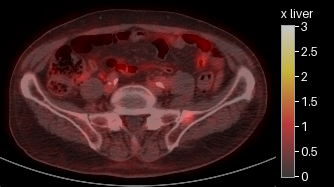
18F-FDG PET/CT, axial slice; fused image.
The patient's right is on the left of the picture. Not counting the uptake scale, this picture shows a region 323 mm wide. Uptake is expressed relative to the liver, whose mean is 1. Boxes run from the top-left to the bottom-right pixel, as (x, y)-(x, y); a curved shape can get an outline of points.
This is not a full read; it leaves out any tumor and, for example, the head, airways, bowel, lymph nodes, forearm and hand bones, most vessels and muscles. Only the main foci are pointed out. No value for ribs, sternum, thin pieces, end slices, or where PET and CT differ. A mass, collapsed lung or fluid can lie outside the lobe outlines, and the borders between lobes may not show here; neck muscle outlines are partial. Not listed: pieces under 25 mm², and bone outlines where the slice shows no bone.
Pelvic level.
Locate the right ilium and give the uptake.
Outline (27, 73) (34, 75) (40, 91) (57, 107) (86, 115) (90, 125) (100, 135) (101, 142) (97, 150) (90, 146) (86, 137) (70, 121) (23, 94) (21, 80); mean uptake 0.4 times the liver's.
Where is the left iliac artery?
At (156, 78)-(168, 88).
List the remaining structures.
Left deep back muscles: (140, 134)-(164, 160); mean uptake 0.3 times the liver's
Left ilium: outline (243, 68) (249, 71) (254, 82) (250, 98) (227, 105) (197, 121) (181, 135) (177, 144) (169, 151) (165, 136) (175, 126) (182, 112) (204, 111) (215, 106) (230, 93); mean uptake 0.4 times the liver's
Left iliac vein: (145, 80)-(161, 94)
Left iliopsoas: (169, 73)-(228, 110); mean uptake 0.3 times the liver's
Right psoas: (81, 79)-(103, 99); mean uptake 0.4 times the liver's
Left gluteus medius: outline (239, 101) (244, 102) (244, 109) (228, 127) (194, 141) (183, 139) (189, 130); mean uptake 0.3 times the liver's
Right iliac artery: (107, 73)-(117, 83)
Right deep back muscles: (103, 133)-(130, 160); mean uptake 0.4 times the liver's
Vertebra: (112, 85)-(154, 103) and (149, 126)-(155, 129)
Right iliac vein: (104, 84)-(114, 94)
Sacrum: (89, 104)-(179, 128); mean uptake 0.5 times the liver's
Right iliacus: (56, 102)-(80, 110)
Right gluteus medius: outline (31, 102) (73, 126) (83, 136) (84, 141) (73, 141) (46, 128) (30, 109); mean uptake 0.3 times the liver's